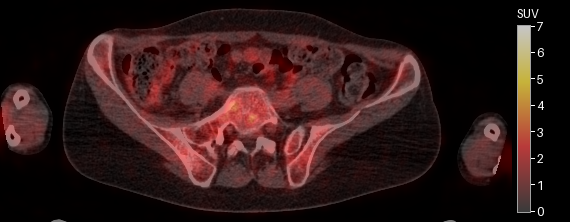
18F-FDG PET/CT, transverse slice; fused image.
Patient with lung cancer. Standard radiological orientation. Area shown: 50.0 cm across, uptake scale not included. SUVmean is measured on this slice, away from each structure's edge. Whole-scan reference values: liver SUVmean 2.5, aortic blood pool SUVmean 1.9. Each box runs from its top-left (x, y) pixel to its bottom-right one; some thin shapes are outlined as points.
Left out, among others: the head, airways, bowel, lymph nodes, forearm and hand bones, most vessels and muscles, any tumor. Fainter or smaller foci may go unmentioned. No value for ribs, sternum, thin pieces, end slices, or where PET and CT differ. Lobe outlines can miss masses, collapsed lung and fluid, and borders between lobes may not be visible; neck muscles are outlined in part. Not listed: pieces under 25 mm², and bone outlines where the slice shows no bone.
The slice passes through the pelvis.
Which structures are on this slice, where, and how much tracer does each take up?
[{"structure": "left iliac vein", "location": "(271, 90) to (294, 109)", "uptake": "SUVmean about 1.4, below the liver"}, {"structure": "right iliac vein", "location": "(212, 81) to (219, 97)"}, {"structure": "left deep back muscles", "location": "(257, 158) to (283, 186)", "uptake": "SUVmean about 0.8"}, {"structure": "right deep back muscles", "location": "(217, 157) to (248, 185)", "uptake": "SUVmean about 0.6"}, {"structure": "right gluteus maximus", "location": "(163, 163) to (182, 177)"}, {"structure": "left gluteus medius", "location": "outline (405, 93) (410, 93) (405, 108) (338, 146) (322, 162) (315, 162) (318, 149) (329, 135) (353, 123) (366, 110)", "uptake": "SUVmean about 0.6"}, {"structure": "right gluteus medius", "location": "outline (89, 72) (93, 72) (149, 132) (170, 147) (182, 165) (174, 165) (115, 125) (95, 99) (87, 80)", "uptake": "SUVmean about 0.7"}, {"structure": "left psoas", "location": "(292, 77) to (330, 108)", "uptake": "SUVmean about 1.0"}, {"structure": "left iliacus", "location": "(315, 106) to (359, 123)"}, {"structure": "right psoas", "location": "(178, 72) to (214, 105)", "uptake": "SUVmean about 1.1"}, {"structure": "right iliacus", "location": "(141, 110) to (179, 125)"}, {"structure": "left ilium", "location": "outline (406, 53) (413, 55) (419, 67) (417, 85) (404, 94) (363, 109) (350, 122) (328, 132) (314, 149) (307, 179) (302, 185) (292, 188) (286, 167) (308, 142) (312, 127) (342, 123) (360, 107) (387, 92) (395, 82)", "uptake": "SUVmean about 1.4"}, {"structure": "right ilium", "location": "outline (101, 33) (113, 35) (113, 76) (137, 111) (157, 126) (179, 127) (191, 148) (216, 167) (208, 186) (192, 182) (188, 169) (174, 149) (132, 111) (89, 63) (87, 50)", "uptake": "SUVmean about 1.6"}, {"structure": "sacrum", "location": "(184, 85) to (278, 156) and (284, 126) to (304, 154) and (252, 135) to (274, 154) and (231, 141) to (245, 153)", "uptake": "SUVmean about 2.1"}]